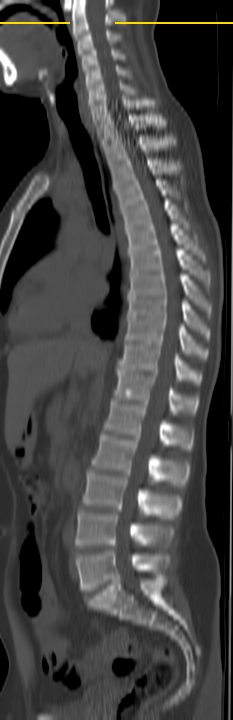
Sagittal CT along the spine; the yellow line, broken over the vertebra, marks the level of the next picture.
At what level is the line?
Level: C2.
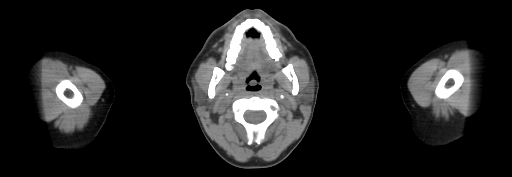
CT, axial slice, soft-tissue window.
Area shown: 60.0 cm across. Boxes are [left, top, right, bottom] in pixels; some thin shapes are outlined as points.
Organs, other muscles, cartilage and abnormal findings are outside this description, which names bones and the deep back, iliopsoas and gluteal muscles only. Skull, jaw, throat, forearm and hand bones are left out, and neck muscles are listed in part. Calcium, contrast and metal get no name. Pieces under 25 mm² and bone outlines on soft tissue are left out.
The C2 vertebra is at [233, 97, 277, 143]. The left humerus is at [436, 70, 462, 98]. Right humerus: [57, 80, 81, 107].